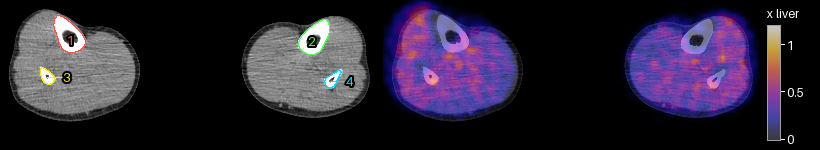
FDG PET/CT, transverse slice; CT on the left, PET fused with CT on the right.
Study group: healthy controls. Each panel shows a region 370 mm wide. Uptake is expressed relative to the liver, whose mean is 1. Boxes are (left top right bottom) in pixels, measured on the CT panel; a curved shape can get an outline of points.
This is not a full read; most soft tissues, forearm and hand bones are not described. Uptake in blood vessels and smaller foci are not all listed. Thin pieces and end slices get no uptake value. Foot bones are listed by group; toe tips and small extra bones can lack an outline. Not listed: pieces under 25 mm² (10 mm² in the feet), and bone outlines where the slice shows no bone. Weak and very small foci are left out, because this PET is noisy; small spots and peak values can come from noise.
The slice passes through the lower legs.
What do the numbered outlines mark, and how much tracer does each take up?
1: right tibia, mean uptake 0.2 times the liver's
2: left tibia, mean uptake 0.1 times the liver's
3: right fibula
4: left fibula